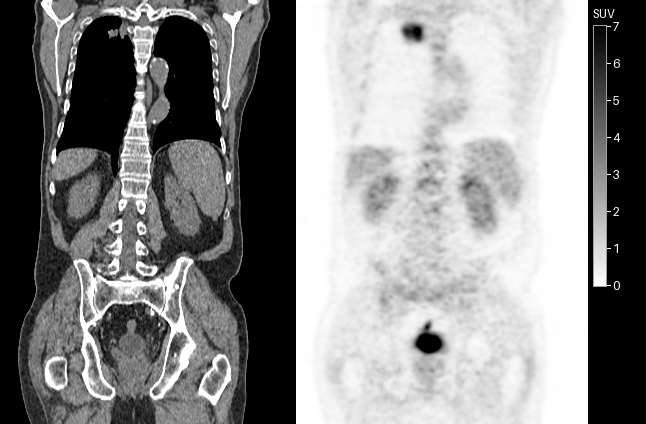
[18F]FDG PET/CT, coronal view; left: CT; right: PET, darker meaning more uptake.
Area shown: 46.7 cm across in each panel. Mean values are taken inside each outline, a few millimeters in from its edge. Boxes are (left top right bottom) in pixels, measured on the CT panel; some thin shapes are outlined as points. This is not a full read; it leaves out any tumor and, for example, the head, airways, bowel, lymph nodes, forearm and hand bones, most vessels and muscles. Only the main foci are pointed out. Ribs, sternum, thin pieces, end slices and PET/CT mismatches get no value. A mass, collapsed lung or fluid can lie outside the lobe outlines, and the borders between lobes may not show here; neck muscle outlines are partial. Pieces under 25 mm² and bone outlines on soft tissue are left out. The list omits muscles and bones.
The plane lies in the back part of the trunk.
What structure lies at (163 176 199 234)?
Left kidney, SUVmean 2.7.
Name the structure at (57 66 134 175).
Right lower lobe, SUVmean 0.4.
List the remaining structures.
Right upper lobe: (73 17 133 82); SUVmean 0.4
Urinary bladder: (119 336 143 350); peak above SUV 7, the top of the scale
Liver: (55 148 96 181); SUVmean 2.1
Left lower lobe: (153 30 220 153); SUVmean 0.4
Left upper lobe: (160 17 209 53); SUVmean 0.4
Aorta: (148 58 169 123); SUVmean 1.7
Spleen: (168 141 225 219); SUVmean 1.9
Right kidney: (67 174 98 217); SUVmean 2.9
On PET there is increased uptake at (118 323 147 354), in or next to the urinary bladder (peak above SUV 7, the top of the scale). Increased uptake in or close to the left kidney lies at (168 180 176 188); peak SUV 4.9 in this picture. On PET there is increased uptake at (90 178 92 181), in or next to the right kidney (peak SUV 4.0 in this picture).
There is a focus of increased uptake in the right lung field, in or next to the right upper lobe (peak above SUV 7, the top of the scale), at (105 23 126 40).